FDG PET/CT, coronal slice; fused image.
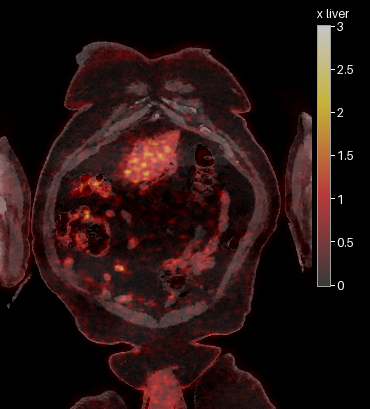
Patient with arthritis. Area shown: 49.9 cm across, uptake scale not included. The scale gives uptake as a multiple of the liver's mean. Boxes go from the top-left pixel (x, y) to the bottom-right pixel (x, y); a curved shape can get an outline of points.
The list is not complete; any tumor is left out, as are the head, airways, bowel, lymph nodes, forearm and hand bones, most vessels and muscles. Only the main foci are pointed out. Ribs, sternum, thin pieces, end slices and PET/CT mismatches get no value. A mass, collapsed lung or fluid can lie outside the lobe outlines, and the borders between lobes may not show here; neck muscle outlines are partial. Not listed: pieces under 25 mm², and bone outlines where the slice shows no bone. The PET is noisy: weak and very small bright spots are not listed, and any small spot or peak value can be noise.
The plane lies in the front part of the trunk.
On this slice:
- Liver: (124, 131) to (179, 180); mean uptake on this slice 1.1 times the whole liver's mean
- Stomach: outline (173, 159) (177, 163) (174, 172) (155, 180) (145, 188) (140, 187) (145, 178) (163, 169); mean uptake 0.7 times the liver's